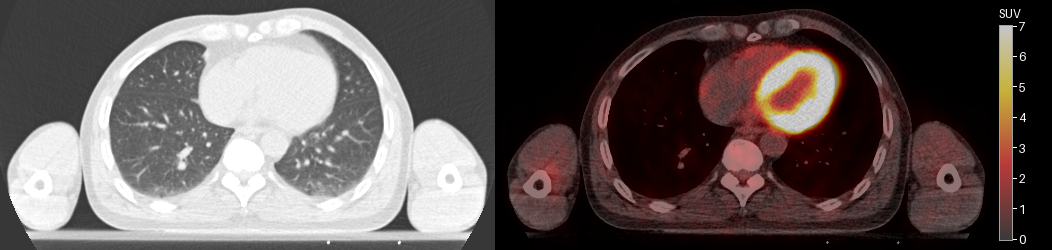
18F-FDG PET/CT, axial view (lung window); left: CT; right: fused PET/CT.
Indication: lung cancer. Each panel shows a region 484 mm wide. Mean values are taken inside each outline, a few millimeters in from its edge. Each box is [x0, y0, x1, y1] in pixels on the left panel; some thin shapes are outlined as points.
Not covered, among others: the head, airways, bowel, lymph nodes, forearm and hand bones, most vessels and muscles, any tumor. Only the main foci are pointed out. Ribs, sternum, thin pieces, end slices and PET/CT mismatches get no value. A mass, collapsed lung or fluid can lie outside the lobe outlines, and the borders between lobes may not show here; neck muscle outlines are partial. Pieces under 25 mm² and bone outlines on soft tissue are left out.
Chest.
Outlined structures:
Left lower lobe: [274, 100, 383, 198]; SUVmean 0.5
Right lower lobe: [110, 94, 233, 198]; SUVmean 0.4
Right middle lobe: [117, 40, 206, 99]; SUVmean 0.3
Left upper lobe: outline 305,29 329,35 357,55 377,85 378,99 353,102 333,110 338,93 338,72 327,51 302,31; SUVmean 0.5
Myocardium: outline 307,54 320,55 332,63 337,71 337,94 320,121 301,130 287,130 277,119 298,122 310,117 324,104 330,91 328,69 320,62 305,62 286,78 268,87 261,98 257,86 277,69; above SUV 7, the top of the scale
Left atrium: [247, 100, 275, 118]
Right atrium: [199, 63, 252, 121]; SUVmean 0.8
Left ventricle: [261, 62, 329, 121]; SUVmean 4.5
Right ventricle: [233, 45, 306, 88]; SUVmean 1.9
Aorta: [261, 131, 287, 158]; SUVmean 1.0
Inferior vena cava: [208, 114, 233, 124]
Left deep back muscles: [250, 191, 303, 218]; SUVmean 0.6
Right deep back muscles: [182, 189, 236, 218]; SUVmean 0.6
Left humerus: [438, 163, 461, 191]; SUVmean 0.5
Right humerus: [25, 169, 51, 197]; SUVmean 0.7
Sternum: [249, 33, 260, 40]
Vertebrae (parts of two levels): [224, 140, 263, 170] and [224, 174, 238, 184] and [250, 175, 263, 184] and outline 222,180 233,185 235,183 239,188 250,188 251,185 264,182 264,184 250,194 244,205 236,192 224,185; SUVmean 1.2
Right ribs: [120, 51, 149, 76] and [99, 99, 110, 127] and [102, 142, 112, 168] and [116, 180, 136, 202] and [151, 202, 175, 211]
Left ribs: [365, 59, 381, 85] and [384, 108, 392, 138] and [374, 148, 386, 173] and [351, 180, 369, 199] and [317, 199, 340, 210]